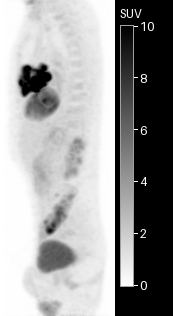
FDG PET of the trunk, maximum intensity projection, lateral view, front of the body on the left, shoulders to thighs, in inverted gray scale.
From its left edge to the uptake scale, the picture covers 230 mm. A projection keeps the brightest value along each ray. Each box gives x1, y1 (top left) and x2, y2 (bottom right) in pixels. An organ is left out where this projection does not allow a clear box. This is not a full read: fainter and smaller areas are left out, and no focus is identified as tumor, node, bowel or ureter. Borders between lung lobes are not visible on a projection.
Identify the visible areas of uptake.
The heart is at x1=19 y1=73 x2=63 y2=124, peak over SUV 10, where the scale ends. Stomach x1=28 y1=123 x2=72 y2=200: peak SUV 3.6 in this picture. The urinary bladder is at x1=36 y1=245 x2=75 y2=277, peak SUV 6.8 in this picture. Kidney region, x1=55 y1=126 x2=87 y2=183, peak SUV 4.8 in this picture.
A focus of increased uptake lies at the level of the region below the hip bones, at x1=43 y1=306 x2=50 y2=313; peak SUV 4.9 in this picture. Focal uptake at the level of the lower neck, at x1=26 y1=0 x2=36 y2=5: peak SUV 3.8 in this picture.
Further areas of uptake project over the abdomen or pelvis at x1=43 y1=205 x2=66 y2=235 and x1=38 y1=240 x2=67 y2=252; brightest of these: peak SUV 9.6 in this picture.